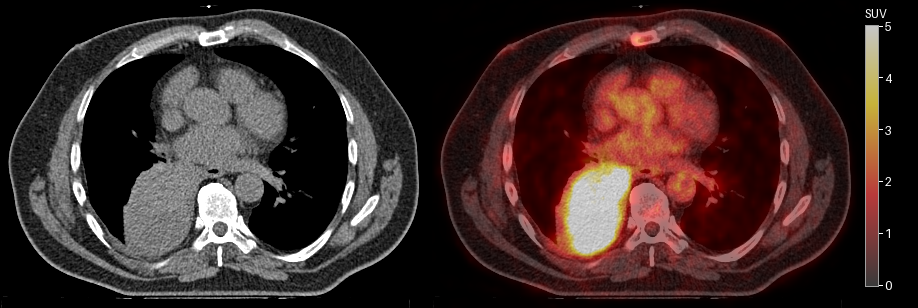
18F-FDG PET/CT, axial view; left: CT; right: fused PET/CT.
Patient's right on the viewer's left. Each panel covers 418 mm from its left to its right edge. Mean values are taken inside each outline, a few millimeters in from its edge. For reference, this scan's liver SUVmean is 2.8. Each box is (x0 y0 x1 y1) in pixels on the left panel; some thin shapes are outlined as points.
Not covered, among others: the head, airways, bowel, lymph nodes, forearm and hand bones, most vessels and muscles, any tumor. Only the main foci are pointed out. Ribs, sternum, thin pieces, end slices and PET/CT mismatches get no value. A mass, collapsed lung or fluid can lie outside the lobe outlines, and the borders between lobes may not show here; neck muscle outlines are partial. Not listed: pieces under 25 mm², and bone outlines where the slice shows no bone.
Thoracic level.
Structures:
- Left lower lobe: (249 164 345 249)
- Right lower lobe: (87 175 135 239)
- Right middle lobe: (96 55 180 175)
- Left upper lobe: (217 46 346 172); SUVmean 0.5, well below the liver
- Right upper lobe: outline 160,55 171,57 157,69 154,77 143,81 134,91 100,95 97,105 103,131 95,160 103,172 111,175 86,175 81,151 84,118 96,90 110,73 127,62; SUVmean 0.6, well below the liver
- Myocardium: (233 87 289 145); SUVmean 1.4, below the liver
- Left atrium: (181 126 248 165); SUVmean 2.1, below the liver
- Right atrium: (158 75 186 128); SUVmean 1.7, below the liver
- Left ventricle: (258 110 269 123)
- Right ventricle: (207 66 257 100) and (186 72 192 77); SUVmean 1.8, below the liver
- Aorta: (183 89 217 122) and (235 173 263 202); SUVmean 2.3, below the liver
- Left deep back muscles: (224 246 263 268); SUVmean 0.8
- Right deep back muscles: (175 246 214 272); SUVmean 0.6
- Left scapula: (351 196 377 224)
- Sternum: (199 30 226 45)
- Vertebrae (parts of two levels): (195 184 251 252) and (218 247 222 265); SUVmean 1.2
- Right ribs: (118 49 140 66) and (78 87 92 118) and (72 143 79 169) and (73 181 83 203) and (87 213 106 245) and (196 218 202 229) and (153 261 165 266)
- Left ribs: (284 41 316 65) and (340 95 353 122) and (349 139 356 162) and (343 181 353 211) and (237 219 256 246) and outline 327,230 331,230 331,232 325,242 308,257 302,260 286,260 280,257 285,258 302,252
An area of increased uptake lies in the chest, right of the midline, covering (134 166 197 254); peak above SUV 5, the top of the scale.